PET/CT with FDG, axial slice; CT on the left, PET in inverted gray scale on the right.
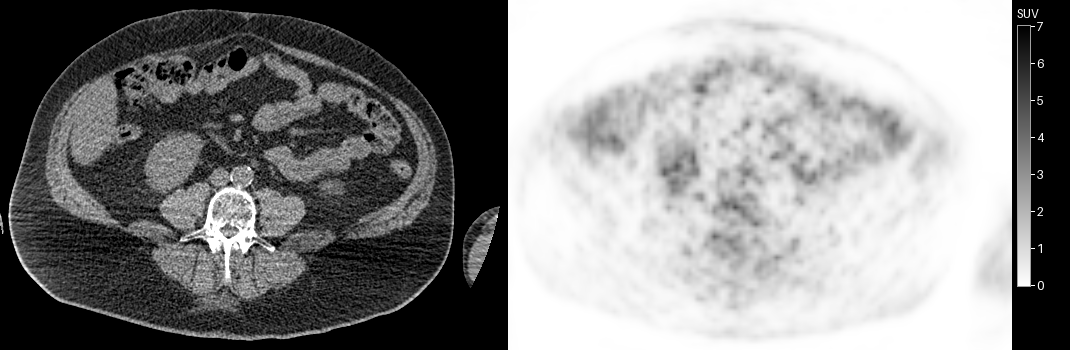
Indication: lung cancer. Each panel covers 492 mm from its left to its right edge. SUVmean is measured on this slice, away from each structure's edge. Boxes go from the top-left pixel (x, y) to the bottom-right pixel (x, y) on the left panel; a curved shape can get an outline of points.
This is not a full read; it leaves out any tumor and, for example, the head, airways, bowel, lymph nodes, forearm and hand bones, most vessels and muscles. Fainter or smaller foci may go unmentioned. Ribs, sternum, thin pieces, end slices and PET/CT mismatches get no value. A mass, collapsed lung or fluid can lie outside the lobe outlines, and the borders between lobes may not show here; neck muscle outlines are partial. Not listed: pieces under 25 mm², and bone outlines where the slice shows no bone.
Abdominal level.
Left kidney at (323, 182) to (334, 190). Right kidney (146, 133) to (202, 189): SUVmean about 2.6, above the liver. The liver is at (70, 76) to (117, 164), SUVmean about 2.2. Aorta (230, 165) to (252, 184): SUVmean about 2.7, above the liver. The inferior vena cava is at (210, 168) to (228, 186), SUVmean about 1.9, similar to the liver. Left deep back muscles (233, 250) to (300, 295): SUVmean about 1.4. Right deep back muscles, (156, 244) to (222, 292), SUVmean about 1.1. The left psoas is at (258, 190) to (302, 235), SUVmean about 0.8. The right psoas is at (163, 184) to (208, 227), SUVmean about 1.2. Vertebra, outline (224, 188) (234, 188) (251, 198) (255, 211) (252, 229) (272, 247) (270, 251) (262, 244) (253, 243) (243, 251) (240, 242) (233, 241) (228, 255) (229, 277) (226, 277) (224, 242) (220, 238) (214, 249) (205, 238) (181, 240) (206, 224) (210, 201), SUVmean about 2.5.
On PET there is increased uptake at (167, 164) to (171, 169), in or next to the right kidney (peak SUV 4.5 in this picture).